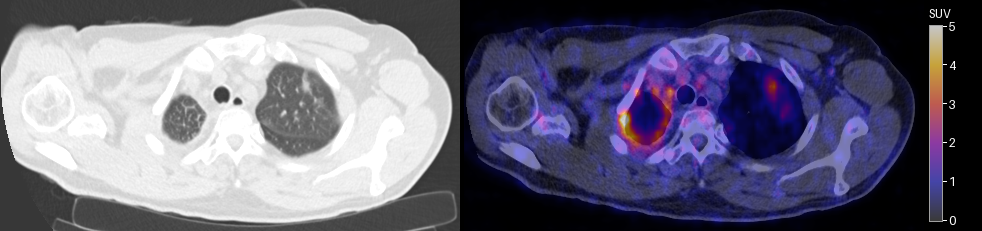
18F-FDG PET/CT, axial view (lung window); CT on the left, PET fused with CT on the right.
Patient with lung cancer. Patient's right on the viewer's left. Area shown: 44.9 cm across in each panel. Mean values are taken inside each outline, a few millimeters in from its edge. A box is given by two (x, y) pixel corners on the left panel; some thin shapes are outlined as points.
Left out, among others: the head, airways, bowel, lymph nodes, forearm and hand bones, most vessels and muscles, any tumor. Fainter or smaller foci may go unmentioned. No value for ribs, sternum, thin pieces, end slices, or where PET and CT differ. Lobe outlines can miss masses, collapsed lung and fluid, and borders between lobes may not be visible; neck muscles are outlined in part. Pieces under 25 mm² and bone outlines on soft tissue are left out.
Thoracic level.
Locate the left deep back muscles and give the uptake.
At (241, 157)-(274, 186); SUVmean 0.5.
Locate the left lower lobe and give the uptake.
At (263, 130)-(330, 156); SUVmean 0.5.
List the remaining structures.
Left scapula: outline (389, 116) (401, 122) (403, 131) (386, 143) (386, 160) (380, 171) (384, 184) (382, 191) (371, 192) (372, 171) (367, 165) (347, 167) (335, 175) (317, 180) (365, 153) (381, 122); SUVmean 0.8
Right scapula: (67, 112)-(105, 136) and (36, 140)-(75, 167); SUVmean 1.0
Vertebrae (parts of two levels): (215, 110)-(250, 132) and outline (244, 130) (248, 130) (248, 136) (263, 155) (246, 152) (235, 161) (224, 149) (213, 161) (204, 163) (204, 157) (220, 134) (227, 133) (223, 139) (236, 153) (244, 142) (238, 131); SUVmean 1.2
Left upper lobe: (255, 62)-(340, 139); SUVmean 0.6
Right deep back muscles: (197, 156)-(231, 184); SUVmean 0.8
Right humerus: (22, 75)-(74, 133); SUVmean 0.4
Sternum: (206, 34)-(262, 57)
Right clavicle: (177, 47)-(212, 70); SUVmean 1.5
Left ribs: (276, 46)-(295, 62) and (318, 60)-(337, 90) and (330, 115)-(352, 152) and (251, 126)-(263, 143) and (288, 165)-(302, 170)
Left clavicle: (250, 46)-(266, 63)
Right ribs: outline (177, 70) (181, 72) (173, 86) (169, 100) (161, 112) (157, 114) (154, 111) (155, 105) (166, 92) and (187, 132)-(215, 161) and (146, 136)-(164, 151)
Right upper lobe: (163, 94)-(205, 144); SUVmean 1.0 away from the focus
There is a focus of increased uptake at the edge of the right upper lobe (peak above SUV 5, the top of the scale), at (155, 112)-(172, 141).